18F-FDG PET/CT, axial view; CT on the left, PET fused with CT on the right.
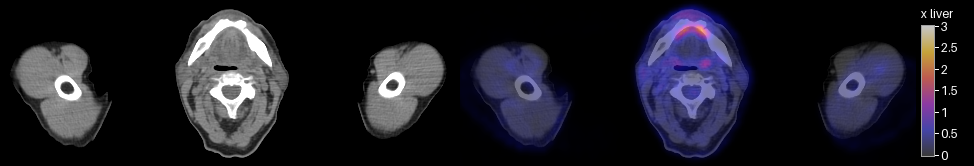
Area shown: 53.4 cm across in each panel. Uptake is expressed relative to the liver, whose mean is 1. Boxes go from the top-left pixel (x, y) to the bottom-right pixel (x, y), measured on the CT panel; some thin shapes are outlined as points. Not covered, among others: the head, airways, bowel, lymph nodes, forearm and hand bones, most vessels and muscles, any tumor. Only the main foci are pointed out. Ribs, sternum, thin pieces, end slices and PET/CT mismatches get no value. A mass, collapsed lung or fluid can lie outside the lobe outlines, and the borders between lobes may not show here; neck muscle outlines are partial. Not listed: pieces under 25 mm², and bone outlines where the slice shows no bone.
Level of the upper cervical spine.
Left humerus (379, 72) to (404, 97): mean uptake 0.3 times the liver's. The right humerus is at (55, 75) to (80, 100), mean uptake 0.2 times the liver's. Cervical vertebrae (parts of two levels) at (210, 73) to (254, 98) and outline (214, 94) (220, 94) (227, 100) (234, 100) (241, 94) (247, 96) (236, 108) (235, 117) (233, 118) (229, 116) (226, 106).
There is a focus of increased uptake at the level of the upper neck, over 4 cm in front of the spine, near the midline (peak uptake 2.1 times the liver's mean), at (233, 26) to (246, 35). A focus of increased uptake lies at the level of the upper neck, over 4 cm in front of the spine, near the midline, at (218, 26) to (230, 35); peak uptake 1.8 times the liver's mean.